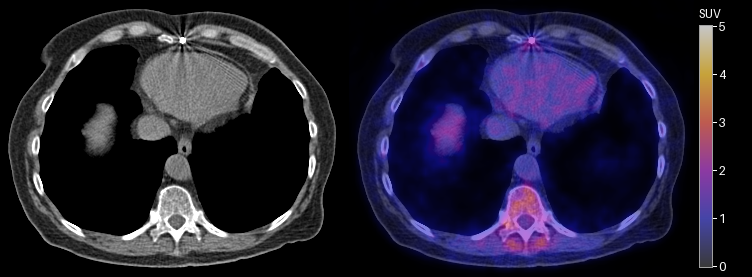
[18F]FDG PET/CT, transverse slice; left: CT; right: fused PET/CT.
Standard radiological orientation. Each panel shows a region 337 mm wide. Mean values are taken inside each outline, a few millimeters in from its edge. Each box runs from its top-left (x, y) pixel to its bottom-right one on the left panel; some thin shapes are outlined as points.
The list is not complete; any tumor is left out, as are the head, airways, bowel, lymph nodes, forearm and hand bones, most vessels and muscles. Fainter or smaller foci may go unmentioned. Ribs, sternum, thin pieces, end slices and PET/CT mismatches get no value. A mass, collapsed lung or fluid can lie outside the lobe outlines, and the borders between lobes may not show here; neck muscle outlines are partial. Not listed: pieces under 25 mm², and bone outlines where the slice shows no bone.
Lower chest and upper abdomen.
| Structure | Location | Uptake |
|---|---|---|
| liver | (83, 104) to (115, 149) | - |
| left lower lobe | (189, 82) to (309, 232) | SUVmean 0.2 |
| right lower lobe | (39, 88) to (175, 233) | SUVmean 0.3 |
| right middle lobe | (50, 47) to (137, 106) | SUVmean 0.3 |
| left upper lobe | (260, 68) to (289, 89) | - |
| right ventricle | (144, 56) to (231, 115) | SUVmean 1.4 |
| aorta | (164, 153) to (191, 180) | SUVmean 1.1 |
| inferior vena cava | (138, 114) to (168, 139) | SUVmean 1.1 |
| left deep back muscles | (181, 234) to (240, 253) | SUVmean 1.6 |
| right deep back muscles | (123, 236) to (172, 253) | SUVmean 1.7 |
| vertebra | (150, 185) to (199, 241) | SUVmean 2.4 |
| right ribs | (70, 56) to (77, 67) and (43, 93) to (54, 110) and (32, 136) to (38, 152) and (33, 173) to (42, 193) and (121, 211) to (156, 240) and (61, 219) to (82, 235) | - |
| left ribs | (293, 80) to (305, 96) and (309, 120) to (316, 135) and (309, 154) to (314, 176) and (270, 210) to (291, 229) and (197, 212) to (228, 236) | - |